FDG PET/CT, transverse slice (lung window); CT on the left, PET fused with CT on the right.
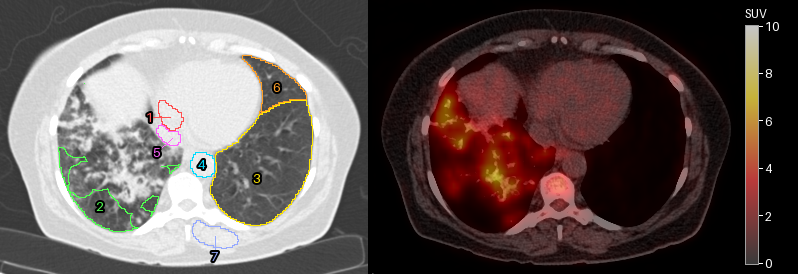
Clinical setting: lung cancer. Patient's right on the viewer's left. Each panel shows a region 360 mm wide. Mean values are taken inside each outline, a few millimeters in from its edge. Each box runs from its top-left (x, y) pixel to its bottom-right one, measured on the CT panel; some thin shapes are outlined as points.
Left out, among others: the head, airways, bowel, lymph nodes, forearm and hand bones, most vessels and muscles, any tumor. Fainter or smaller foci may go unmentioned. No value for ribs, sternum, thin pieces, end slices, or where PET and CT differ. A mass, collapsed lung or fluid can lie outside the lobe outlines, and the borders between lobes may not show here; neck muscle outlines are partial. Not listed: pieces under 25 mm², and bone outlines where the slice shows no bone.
Lower chest and upper abdomen.
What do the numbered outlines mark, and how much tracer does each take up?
1: right atrium, SUVmean about 1.5
2: right lower lobe, SUVmean about 0.8
3: left lower lobe, SUVmean about 0.4
4: aorta, SUVmean about 1.3
5: inferior vena cava
6: left upper lobe, SUVmean about 0.3
7: left deep back muscles, SUVmean about 0.9
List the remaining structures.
Liver: (89, 65) to (143, 124); SUVmean about 1.8
Right middle lobe: outline (113, 54) (121, 54) (120, 61) (116, 61) (108, 68) (96, 71) (84, 79) (79, 79) (93, 66)
Myocardium: outline (235, 68) (249, 69) (257, 78) (260, 86) (257, 110) (245, 130) (232, 141) (207, 144) (190, 127) (189, 112) (218, 78); SUVmean about 1.2
Left ventricle: (196, 74) to (254, 134); SUVmean about 1.4
Right ventricle: (162, 60) to (234, 113); SUVmean about 1.4
Right deep back muscles: (139, 222) to (183, 250); SUVmean about 0.8
Vertebrae (parts of two levels): (158, 174) to (215, 225) and (186, 225) to (189, 238); SUVmean about 3.3
Right ribs: (67, 69) to (81, 85) and (50, 117) to (57, 134) and (56, 172) to (81, 216) and (136, 213) to (160, 233)
Left ribs: (252, 49) to (274, 61) and (298, 75) to (311, 91) and (313, 118) to (318, 136) and (299, 169) to (314, 198) and (211, 209) to (246, 228)
An area of increased uptake lies in the right lung field, in or next to the right lower lobe, covering (108, 130) to (159, 204); peak SUV 7.0 in this picture. A focus of increased uptake lies in the lower chest or upper abdomen, right of the midline, at (63, 94) to (104, 149); peak SUV 6.4 in this picture. A focus of increased uptake lies in the right lung field, in or next to the right lower lobe, at (75, 169) to (90, 193); peak SUV 3.8 in this picture. There is a focus of increased uptake in the right lung field, in or next to the right lower lobe (peak SUV 3.4 in this picture), at (160, 159) to (174, 161). Focal uptake in the right lung field, in or next to the right lower lobe, at (135, 216) to (143, 222): peak SUV 3.2 in this picture.